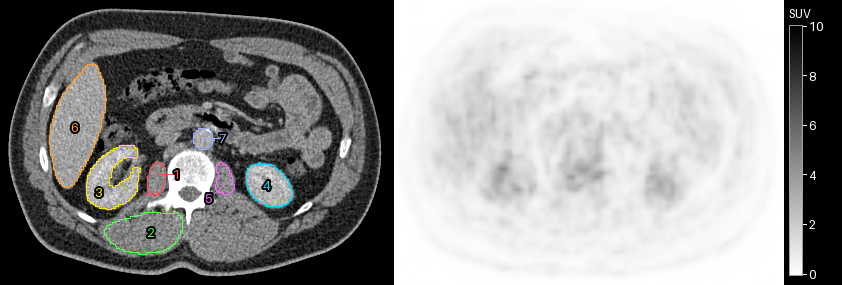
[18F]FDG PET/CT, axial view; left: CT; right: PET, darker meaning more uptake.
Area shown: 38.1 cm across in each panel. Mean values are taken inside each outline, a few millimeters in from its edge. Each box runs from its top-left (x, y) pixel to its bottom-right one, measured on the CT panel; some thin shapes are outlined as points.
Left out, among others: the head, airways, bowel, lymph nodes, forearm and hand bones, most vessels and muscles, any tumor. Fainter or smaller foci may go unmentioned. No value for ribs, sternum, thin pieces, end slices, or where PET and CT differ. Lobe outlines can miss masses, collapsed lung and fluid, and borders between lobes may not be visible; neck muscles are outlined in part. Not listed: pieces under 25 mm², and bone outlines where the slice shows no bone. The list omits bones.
Abdominal level.
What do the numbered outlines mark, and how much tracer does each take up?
1: right psoas, SUVmean about 0.9
2: right deep back muscles, SUVmean about 0.6
3: right kidney, SUVmean about 2.2
4: left kidney, SUVmean about 2.4
5: left psoas, SUVmean about 0.7
6: liver, SUVmean about 1.8
7: aorta, SUVmean about 2.0
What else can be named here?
Pancreas: (181, 105) to (192, 111)
Inferior vena cava: (156, 130) to (178, 144)
Left deep back muscles: (192, 207) to (269, 258); SUVmean about 0.6
Increased uptake in or close to the right kidney lies at (106, 167) to (111, 171); peak SUV 4.6 in this picture.